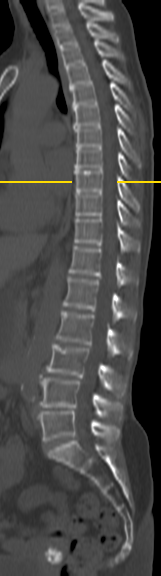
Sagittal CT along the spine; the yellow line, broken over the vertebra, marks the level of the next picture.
The slice is at T9.
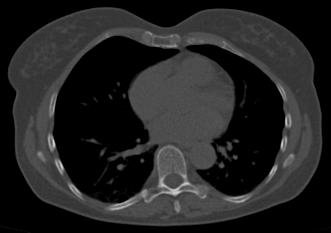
Transverse CT slice, bone window.
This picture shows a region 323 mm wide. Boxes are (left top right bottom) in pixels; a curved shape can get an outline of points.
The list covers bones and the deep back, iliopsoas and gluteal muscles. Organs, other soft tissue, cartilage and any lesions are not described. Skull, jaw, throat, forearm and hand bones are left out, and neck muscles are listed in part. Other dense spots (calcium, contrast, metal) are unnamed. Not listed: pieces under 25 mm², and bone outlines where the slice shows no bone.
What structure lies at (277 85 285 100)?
Left rib 5.
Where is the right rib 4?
At (97 34 108 42).
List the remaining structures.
Right paraspinal muscles: (134 197 171 214)
Right rib 9: (108 190 147 210)
Part of T8: (174 200 179 211)
Left rib 6: (285 114 290 128)
Left rib 9: (223 194 250 202)
Right rib 5: (49 94 56 116)
Left rib 8: (266 165 276 182)
Sternum: (150 34 177 47)
Left rib 7: (280 137 287 151)
Left scapula: (285 155 292 164)
T9: (145 146 205 202)
Left rib 4: (222 41 242 56)
Right rib 8: (69 183 84 199)
Right rib 6: (48 134 54 151)
Right rib 7: (55 160 64 174)
Left paraspinal muscles: (182 195 219 211)